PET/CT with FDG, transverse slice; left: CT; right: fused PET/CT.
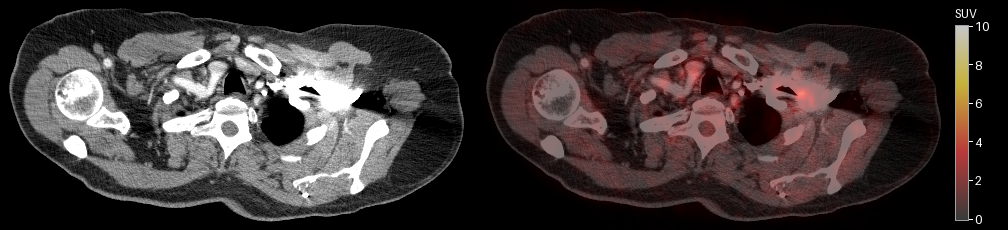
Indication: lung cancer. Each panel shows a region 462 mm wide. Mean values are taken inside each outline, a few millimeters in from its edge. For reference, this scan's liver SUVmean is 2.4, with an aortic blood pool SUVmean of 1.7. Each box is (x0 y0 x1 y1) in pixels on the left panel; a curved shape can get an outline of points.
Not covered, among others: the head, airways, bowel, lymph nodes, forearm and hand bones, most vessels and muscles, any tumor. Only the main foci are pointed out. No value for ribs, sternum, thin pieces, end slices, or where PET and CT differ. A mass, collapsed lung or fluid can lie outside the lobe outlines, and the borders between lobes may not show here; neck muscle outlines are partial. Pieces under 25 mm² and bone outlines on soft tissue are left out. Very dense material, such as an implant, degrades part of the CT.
The slice passes through the thoracic inlet.
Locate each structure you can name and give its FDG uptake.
| Structure | Location | Uptake |
|---|---|---|
| left upper lobe | (262 100 301 142) | SUVmean about 0.5, well below the liver |
| left thyroid lobe | (235 58 258 74) | - |
| left deep back muscles | (231 143 262 175) | SUVmean about 0.7 |
| right deep back muscles | (190 137 221 167) | SUVmean about 0.9 |
| left clavicle | (247 48 281 73) | SUVmean about 0.8 |
| right clavicle | (177 50 209 68) | SUVmean about 0.9 |
| right humerus | (54 70 103 121) | SUVmean about 0.5 |
| left scapula | outline 379,119 386,123 388,131 371,146 359,175 363,184 360,190 353,193 351,181 346,176 317,177 307,187 303,183 298,189 294,182 301,177 337,172 354,164 360,157 367,130 | SUVmean about 1.0 |
| right scapula | (84 106 129 132) and (63 136 86 157) | SUVmean about 0.8 |
| vertebrae (parts of two levels) | (216 97 246 110) and (191 113 250 155) | SUVmean about 1.2 |
| right ribs | (163 90 178 103) and (163 111 211 130) | - |
| left ribs | (289 94 309 110) and (249 109 257 122) and (305 128 324 144) and (284 157 299 160) | - |